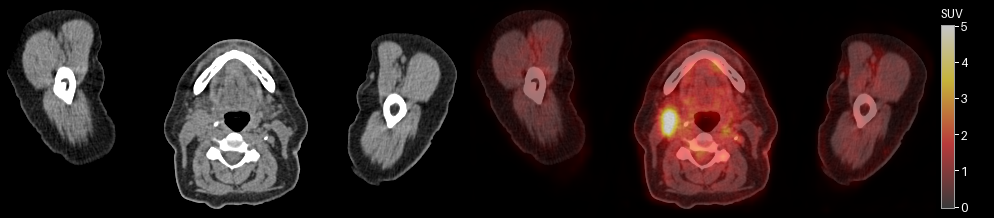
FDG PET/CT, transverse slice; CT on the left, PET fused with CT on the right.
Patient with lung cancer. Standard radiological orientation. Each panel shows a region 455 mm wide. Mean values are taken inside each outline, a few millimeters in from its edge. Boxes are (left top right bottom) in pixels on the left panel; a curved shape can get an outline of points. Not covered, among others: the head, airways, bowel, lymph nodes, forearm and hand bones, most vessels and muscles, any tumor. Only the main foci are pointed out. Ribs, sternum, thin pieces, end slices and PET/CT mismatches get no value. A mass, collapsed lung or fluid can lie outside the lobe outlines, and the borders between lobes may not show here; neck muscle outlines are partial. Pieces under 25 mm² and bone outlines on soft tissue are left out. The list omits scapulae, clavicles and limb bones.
Level of the middle cervical spine.
Structures:
- Cervical vertebrae (parts of two levels): (226 133 240 139) and (217 140 247 150) and outline 211,148 216,149 222,159 231,166 239,163 246,153 252,149 259,156 256,159 249,159 236,167 229,167 219,158 209,158 206,155
Focal uptake at the level of the middle of the neck, right of the midline, in front of the spine, at (193 110 205 133): peak above the display maximum of SUV 5.